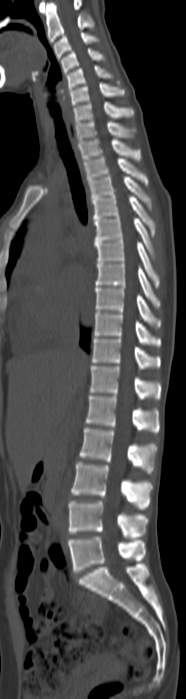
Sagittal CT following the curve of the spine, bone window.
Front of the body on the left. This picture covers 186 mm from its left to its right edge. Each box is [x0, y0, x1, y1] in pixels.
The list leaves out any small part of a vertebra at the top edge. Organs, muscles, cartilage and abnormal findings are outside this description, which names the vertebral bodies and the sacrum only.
Vertebral bodies, top to bottom:
C1: [39, 3, 44, 11] (anterior arch)
C2: [45, 3, 64, 41] (with the dens)
C3: [55, 39, 68, 53]
C4: [62, 55, 76, 68]
C5: [68, 71, 83, 84]
C6: [72, 87, 87, 101]
C7: [75, 105, 92, 119]
T1: [76, 123, 95, 137]
T2: [80, 141, 100, 157]
T3: [85, 159, 106, 176]
T4: [90, 179, 112, 197]
T5: [95, 198, 116, 218]
T6: [96, 219, 120, 239]
T7: [98, 243, 123, 260]
T8: [98, 264, 123, 284]
T9: [96, 289, 123, 308]
T10: [96, 315, 122, 335]
T11: [93, 339, 119, 362]
T12: [91, 366, 119, 392]
L1: [87, 396, 116, 425]
L2: [82, 429, 114, 458]
L3: [73, 463, 107, 494]
L4: [69, 502, 103, 530]
L5: [70, 537, 104, 569]
Sacrum and coccyx: [79, 564, 165, 683]